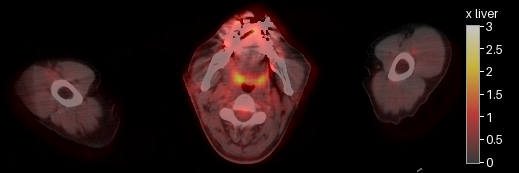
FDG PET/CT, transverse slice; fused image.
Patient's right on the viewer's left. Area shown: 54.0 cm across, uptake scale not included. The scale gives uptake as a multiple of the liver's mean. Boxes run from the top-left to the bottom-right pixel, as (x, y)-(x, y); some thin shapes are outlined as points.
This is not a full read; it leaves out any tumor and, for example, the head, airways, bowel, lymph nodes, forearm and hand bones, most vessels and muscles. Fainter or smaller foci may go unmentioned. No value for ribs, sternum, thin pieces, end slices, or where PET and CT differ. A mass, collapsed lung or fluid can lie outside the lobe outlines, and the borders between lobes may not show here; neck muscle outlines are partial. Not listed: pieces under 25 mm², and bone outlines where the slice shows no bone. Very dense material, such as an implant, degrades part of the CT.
Level of the upper cervical spine.
Outlined structures:
Left humerus: (389, 51)-(414, 80); about 0.3 x liver
Right humerus: (51, 79)-(81, 105); about 0.2 x liver
Cervical vertebrae (parts of two levels): (236, 94)-(252, 110) and outline (224, 108) (229, 109) (233, 116) (242, 123) (248, 121) (255, 113) (262, 112) (265, 117) (261, 122) (252, 121) (241, 125) (237, 124) (232, 118) (230, 120) (224, 119) (220, 115) (220, 111) and (231, 119)-(236, 125) and (249, 122)-(257, 125)
A focus of increased uptake lies at the level of the upper neck, near the midline, in front of the spine, at (233, 72)-(248, 84); up to 2.2 x liver. Focal uptake at the level of the upper neck, left of the midline, in front of the spine, at (253, 75)-(266, 84): up to 1.9 x liver. A focus of increased uptake lies at the level of the upper neck, over 4 cm in front of the spine, at (252, 29)-(256, 32); up to 1.4 x liver.